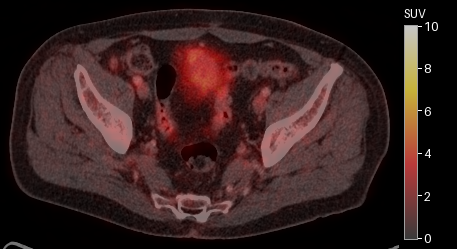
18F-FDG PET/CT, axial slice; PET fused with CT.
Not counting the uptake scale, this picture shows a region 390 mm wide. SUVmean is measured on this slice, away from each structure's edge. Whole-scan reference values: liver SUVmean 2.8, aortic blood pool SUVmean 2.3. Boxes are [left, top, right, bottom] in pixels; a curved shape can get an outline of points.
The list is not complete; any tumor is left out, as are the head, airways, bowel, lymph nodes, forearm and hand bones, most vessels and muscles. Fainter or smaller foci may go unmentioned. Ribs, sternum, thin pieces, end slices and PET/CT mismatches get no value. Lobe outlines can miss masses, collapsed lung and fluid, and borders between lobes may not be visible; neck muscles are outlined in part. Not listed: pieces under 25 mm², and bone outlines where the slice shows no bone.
The slice passes through the pelvis.
Structures:
- Left external iliac artery: [262, 87, 270, 96]
- Right external iliac artery: [133, 75, 141, 83]
- Left external iliac vein: [253, 94, 266, 113]
- Right external iliac vein: [137, 83, 149, 97]
- Left gluteus maximus: [231, 164, 353, 222]; SUVmean about 0.6
- Right gluteus maximus: outline 31,137 54,152 110,170 138,187 149,198 153,210 149,214 137,213 95,191 43,177 34,169 28,156; SUVmean about 0.6
- Left gluteus medius: outline 354,89 363,95 364,116 353,157 335,166 279,171 302,149 330,133 339,122 345,100; SUVmean about 0.8
- Right gluteus medius: [34, 72, 81, 151]; SUVmean about 0.8
- Left gluteus minimus: outline 339,77 349,81 350,91 332,125 309,145 294,149 294,144 324,116 331,87; SUVmean about 0.9
- Right gluteus minimus: outline 60,64 69,67 76,102 98,129 104,143 83,133 65,113 57,77; SUVmean about 0.8
- Left iliopsoas: [265, 66, 327, 120]; SUVmean about 0.8
- Right iliopsoas: [76, 50, 133, 109]; SUVmean about 0.8
- Left ilium: outline 331,64 338,64 341,73 333,81 326,105 315,125 276,162 265,165 262,156 265,130 300,109 327,76; SUVmean about 1.4
- Right ilium: [74, 64, 132, 153]; SUVmean about 1.5
- Sacrum: [151, 194, 232, 222]; SUVmean about 1.0
Further areas of uptake in the abdomen or pelvis: [202, 80, 206, 89]; peak SUV 4.3 in this picture.